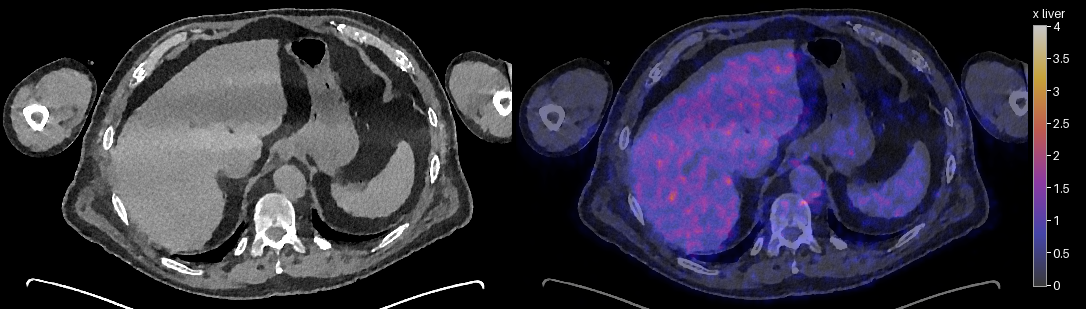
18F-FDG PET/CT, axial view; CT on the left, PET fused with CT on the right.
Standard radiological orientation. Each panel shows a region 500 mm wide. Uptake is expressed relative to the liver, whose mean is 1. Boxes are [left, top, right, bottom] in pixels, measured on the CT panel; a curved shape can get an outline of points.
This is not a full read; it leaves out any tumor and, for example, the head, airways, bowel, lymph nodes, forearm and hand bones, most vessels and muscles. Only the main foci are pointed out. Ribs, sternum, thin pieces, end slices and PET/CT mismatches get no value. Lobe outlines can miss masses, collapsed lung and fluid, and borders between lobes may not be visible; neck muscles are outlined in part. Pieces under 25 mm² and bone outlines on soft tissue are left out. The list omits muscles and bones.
Lower chest and upper abdomen.
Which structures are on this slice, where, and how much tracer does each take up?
Anatomy and uptake:
Liver: [112, 39, 286, 251]; mean uptake on this slice 1.0 times the whole liver's mean
Left lower lobe: outline 313,212 322,223 339,234 356,237 377,236 360,242 327,239 315,227
Right lower lobe: outline 239,226 240,230 234,245 220,260 186,260 181,257 214,251 225,244
Spleen: [332, 142, 415, 217]; mean uptake 0.7 times the liver's
Stomach: [285, 36, 358, 173]; mean uptake 0.3 times the liver's
Aorta: [273, 165, 306, 197]; mean uptake 0.7 times the liver's
Inferior vena cava: [221, 152, 255, 177]; mean uptake 0.9 times the liver's